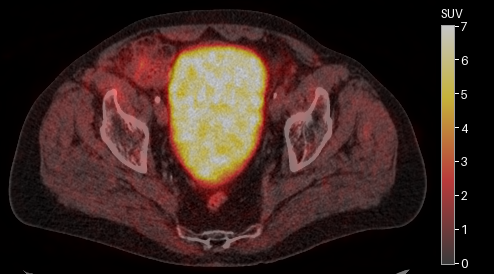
[18F]FDG PET/CT, axial view; fused image.
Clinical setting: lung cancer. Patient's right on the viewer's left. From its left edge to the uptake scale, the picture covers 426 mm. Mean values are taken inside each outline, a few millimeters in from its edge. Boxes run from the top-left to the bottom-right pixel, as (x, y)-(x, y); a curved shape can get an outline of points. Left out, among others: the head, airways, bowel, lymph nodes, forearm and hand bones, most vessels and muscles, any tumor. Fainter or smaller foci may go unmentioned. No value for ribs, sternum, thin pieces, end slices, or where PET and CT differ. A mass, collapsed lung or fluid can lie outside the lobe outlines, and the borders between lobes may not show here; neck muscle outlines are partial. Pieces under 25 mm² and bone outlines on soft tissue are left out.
The slice passes through the pelvis.
[{"structure": "urinary bladder", "location": "(170, 41)-(267, 187)", "uptake": "peak over SUV 7, where the scale ends"}, {"structure": "left external iliac artery", "location": "(274, 85)-(285, 100)"}, {"structure": "right external iliac artery", "location": "(154, 96)-(159, 106)"}, {"structure": "left external iliac vein", "location": "(271, 99)-(280, 120)"}, {"structure": "right external iliac vein", "location": "(155, 104)-(167, 124)"}, {"structure": "left gluteus maximus", "location": "(263, 175)-(388, 243)", "uptake": "SUVmean about 0.6"}, {"structure": "right gluteus maximus", "location": "outline (46, 168) (94, 176) (139, 196) (167, 219) (179, 243) (164, 246) (136, 227) (66, 203) (47, 187) (44, 181)", "uptake": "SUVmean about 0.7"}, {"structure": "left gluteus medius", "location": "(317, 96)-(393, 177)", "uptake": "SUVmean about 0.8"}, {"structure": "right gluteus medius", "location": "(41, 99)-(94, 172)", "uptake": "SUVmean about 0.8"}, {"structure": "left gluteus minimus", "location": "outline (343, 90) (353, 93) (350, 132) (327, 160) (315, 164) (337, 127) (338, 95)", "uptake": "SUVmean about 0.8"}, {"structure": "right gluteus minimus", "location": "outline (80, 93) (85, 93) (90, 99) (94, 132) (116, 158) (116, 163) (98, 155) (78, 135) (75, 98)", "uptake": "SUVmean about 1.0"}, {"structure": "left iliopsoas", "location": "(286, 67)-(339, 109)", "uptake": "SUVmean about 0.9"}, {"structure": "right iliopsoas", "location": "(94, 73)-(150, 120)", "uptake": "SUVmean about 1.3"}, {"structure": "left ilium", "location": "(284, 87)-(331, 170)", "uptake": "SUVmean about 0.8"}, {"structure": "right ilium", "location": "(100, 90)-(148, 172)", "uptake": "SUVmean about 1.0"}, {"structure": "sacrum", "location": "(177, 224)-(262, 247)", "uptake": "SUVmean about 0.5"}]